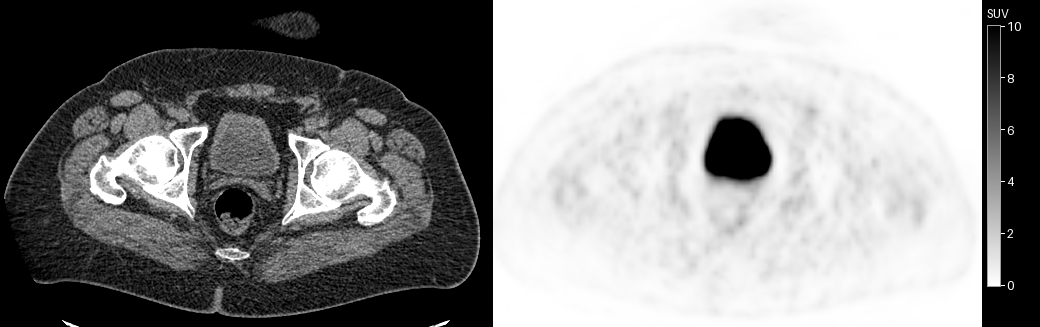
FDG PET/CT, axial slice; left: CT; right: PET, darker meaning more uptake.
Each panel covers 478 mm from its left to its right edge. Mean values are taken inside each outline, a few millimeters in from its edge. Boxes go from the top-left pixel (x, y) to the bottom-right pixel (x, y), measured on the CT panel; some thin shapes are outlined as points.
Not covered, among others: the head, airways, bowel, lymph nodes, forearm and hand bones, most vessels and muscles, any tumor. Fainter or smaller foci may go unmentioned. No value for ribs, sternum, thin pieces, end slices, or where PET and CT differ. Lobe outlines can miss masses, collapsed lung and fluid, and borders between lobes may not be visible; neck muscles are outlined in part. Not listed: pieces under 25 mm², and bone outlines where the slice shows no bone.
The slice passes through the pelvis.
Structures:
Urinary bladder: (210, 113) to (279, 175); peak above SUV 10, the top of the scale
Left external iliac or femoral artery: (318, 116) to (328, 126)
Right femoral artery: (167, 107) to (176, 115)
Left external iliac or femoral vein: (304, 118) to (317, 132)
Right femoral vein: (175, 109) to (190, 121)
Left gluteus maximus: (258, 219) to (414, 282); SUVmean 0.8
Right gluteus maximus: (71, 195) to (202, 268); SUVmean 0.8
Right gluteus medius: (71, 159) to (88, 181)
Left iliopsoas: (328, 119) to (368, 157); SUVmean 0.9
Right iliopsoas: (127, 106) to (162, 126); SUVmean 1.1
Left hip bone around the acetabulum: (283, 133) to (339, 223); SUVmean 1.3
Right hip bone around the acetabulum: outline (206, 126) (207, 137) (191, 153) (188, 167) (187, 195) (193, 207) (189, 215) (143, 187) (147, 182) (153, 184) (168, 178) (177, 161) (181, 160) (180, 150) (175, 151) (166, 140) (174, 130); SUVmean 1.4
Coccyx or lowest sacrum: (218, 247) to (248, 260)
Left femur: (310, 149) to (396, 224); SUVmean 0.7
Right femur: (89, 135) to (178, 203); SUVmean 0.7